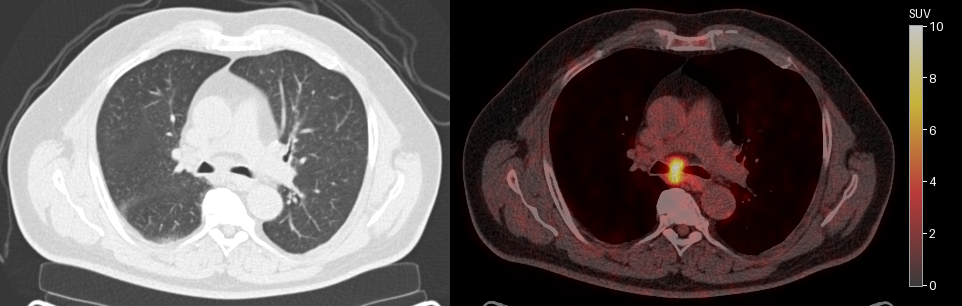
FDG PET/CT, transverse slice (lung window); CT on the left, PET fused with CT on the right.
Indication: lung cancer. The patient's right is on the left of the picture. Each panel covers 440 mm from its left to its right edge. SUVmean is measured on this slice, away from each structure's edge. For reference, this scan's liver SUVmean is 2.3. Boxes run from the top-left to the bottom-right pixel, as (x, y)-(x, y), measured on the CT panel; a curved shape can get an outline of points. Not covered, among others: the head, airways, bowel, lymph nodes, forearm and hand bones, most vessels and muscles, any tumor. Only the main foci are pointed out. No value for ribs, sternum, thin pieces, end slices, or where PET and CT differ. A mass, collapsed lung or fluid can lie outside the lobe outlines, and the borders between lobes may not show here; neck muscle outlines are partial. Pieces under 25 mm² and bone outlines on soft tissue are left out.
The slice passes through the chest.
The left lower lobe is at (263, 161)-(367, 253), SUVmean 0.5, well below the liver. Right lower lobe, (120, 177)-(211, 243), SUVmean 0.5, well below the liver. Left upper lobe, (229, 50)-(367, 175), SUVmean 0.4, well below the liver. Right upper lobe (97, 50)-(230, 210): SUVmean 0.4, well below the liver. Aorta, (194, 96)-(231, 135) and (246, 184)-(282, 220), SUVmean 1.5, below the liver. Pulmonary artery outline (246, 101) (253, 102) (256, 107) (256, 132) (260, 143) (293, 170) (288, 180) (261, 172) (240, 150) (197, 155) (198, 150) (231, 130) (238, 105): SUVmean 1.6, below the liver. Left deep back muscles (231, 245)-(273, 273): SUVmean 0.8. Right deep back muscles (178, 242)-(220, 270): SUVmean 0.9. Left scapula at (369, 175)-(403, 224). Right scapula: outline (57, 170) (61, 172) (70, 200) (82, 209) (86, 219) (97, 226) (102, 234) (81, 218) (66, 195) (55, 185) (53, 175). Sternum: (215, 31)-(258, 50). The vertebrae (parts of two levels) are at (204, 188)-(248, 227) and (211, 228)-(222, 235) and (237, 231)-(247, 236) and (211, 233)-(247, 255). The right ribs are at (107, 51)-(146, 86) and outline (91, 162) (99, 174) (103, 190) (120, 227) (133, 243) (118, 232) (107, 215) (95, 189) and (185, 217)-(212, 244). Left ribs at (327, 57)-(343, 70) and (369, 110)-(376, 166) and (247, 221)-(272, 250).
Focal uptake in the chest, near the midline, next to the spine, at (210, 156)-(244, 186): peak SUV 9.7 in this picture.